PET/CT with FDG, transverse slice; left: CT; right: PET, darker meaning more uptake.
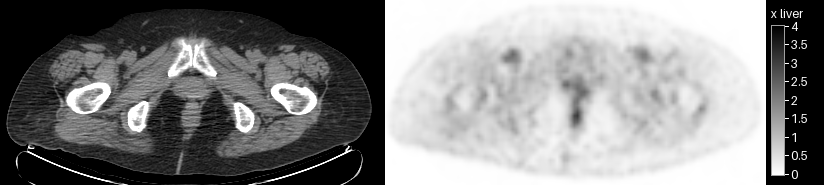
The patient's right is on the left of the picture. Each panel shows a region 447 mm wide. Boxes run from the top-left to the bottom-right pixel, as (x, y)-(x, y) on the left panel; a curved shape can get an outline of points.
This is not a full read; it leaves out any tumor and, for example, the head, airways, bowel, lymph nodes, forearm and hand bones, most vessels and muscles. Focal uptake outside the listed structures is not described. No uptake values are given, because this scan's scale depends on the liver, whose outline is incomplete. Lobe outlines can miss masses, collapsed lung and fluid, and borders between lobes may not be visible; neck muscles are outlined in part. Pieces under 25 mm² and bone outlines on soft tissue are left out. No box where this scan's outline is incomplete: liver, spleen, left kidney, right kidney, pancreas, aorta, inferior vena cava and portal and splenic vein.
Pelvic level.
The left gluteus maximus is at (219, 117)-(310, 157). The right gluteus maximus is at (59, 113)-(151, 152). Left iliopsoas at (266, 57)-(289, 79). The right iliopsoas is at (95, 58)-(117, 81). Left pubic bone: (194, 42)-(216, 78). Left ischium: (234, 103)-(253, 132). Right pubic bone at (168, 39)-(191, 77). Right ischium at (128, 101)-(147, 131). The left femur is at (271, 83)-(316, 114). The right femur is at (67, 82)-(110, 114).